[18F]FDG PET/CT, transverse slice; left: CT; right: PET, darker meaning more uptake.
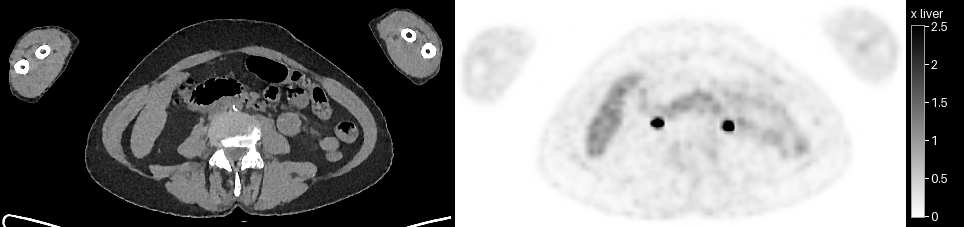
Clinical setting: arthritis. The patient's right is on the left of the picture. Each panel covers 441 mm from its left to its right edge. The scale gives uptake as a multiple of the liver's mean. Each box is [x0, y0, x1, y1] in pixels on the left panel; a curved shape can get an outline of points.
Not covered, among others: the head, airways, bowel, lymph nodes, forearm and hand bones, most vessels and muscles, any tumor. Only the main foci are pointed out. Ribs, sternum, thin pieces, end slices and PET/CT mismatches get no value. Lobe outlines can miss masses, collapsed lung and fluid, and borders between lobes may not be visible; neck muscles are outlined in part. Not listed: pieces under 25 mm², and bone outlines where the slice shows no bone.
The slice passes through the abdomen.
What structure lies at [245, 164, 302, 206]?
Left paraspinal muscles, about 0.2 x liver.
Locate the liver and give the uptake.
At [130, 73, 183, 156]; mean uptake on this slice 1.0 times the whole liver's mean.
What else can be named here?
Vertebrae (parts of two levels): [218, 122, 264, 168] and [209, 149, 223, 165] and [242, 155, 255, 167] and [215, 157, 229, 168] and [235, 177, 240, 193]
Right paraspinal muscles: [168, 167, 230, 208]; about 0.2 x liver
Right psoas muscle: [180, 124, 207, 156]; about 0.2 x liver
Left psoas muscle: [261, 118, 287, 152]; about 0.2 x liver away from the focus
A focus of increased uptake lies over the left psoas muscle, at [269, 121, 278, 130]; peak above the display maximum of 2.5 x liver.
There is also increased uptake at [196, 118, 208, 126] (peak above the display maximum of 2.5 x liver).